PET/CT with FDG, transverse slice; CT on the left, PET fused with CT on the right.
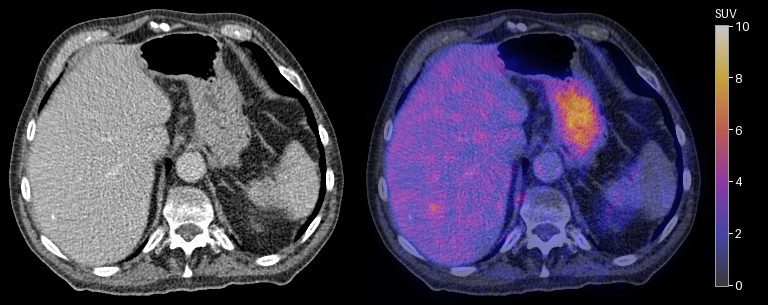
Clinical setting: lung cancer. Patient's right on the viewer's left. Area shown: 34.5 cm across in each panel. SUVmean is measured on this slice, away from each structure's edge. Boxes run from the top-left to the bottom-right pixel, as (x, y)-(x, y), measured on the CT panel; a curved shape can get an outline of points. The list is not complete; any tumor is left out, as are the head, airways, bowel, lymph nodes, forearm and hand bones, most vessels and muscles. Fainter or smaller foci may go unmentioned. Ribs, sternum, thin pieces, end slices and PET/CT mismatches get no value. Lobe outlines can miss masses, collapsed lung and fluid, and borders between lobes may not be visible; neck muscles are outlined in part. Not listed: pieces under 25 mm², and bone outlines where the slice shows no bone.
Lower chest and upper abdomen.
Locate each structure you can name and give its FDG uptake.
The liver is at (29, 44)-(171, 264), SUVmean 2.9. Left lower lobe: outline (272, 79) (293, 87) (305, 99) (313, 114) (324, 156) (324, 195) (318, 212) (299, 237) (297, 233) (311, 217) (320, 197) (322, 153) (319, 138) (309, 124) (300, 99) (279, 92) (272, 86). Right middle lobe at (41, 91)-(50, 104). Left upper lobe at outline (246, 44) (258, 45) (291, 86) (280, 83) (276, 78) (271, 80) (266, 77) (254, 51). Spleen (245, 141)-(318, 217): SUVmean 1.4, below the liver. Stomach, (140, 31)-(250, 166), SUVmean 2.9; within 1 cm of its outline or inside it: peak SUV 8.1 in this picture. Aorta (175, 153)-(205, 181): SUVmean 2.1, below the liver. Inferior vena cava: (146, 141)-(164, 160). Left deep back muscles, (195, 253)-(248, 275), SUVmean 1.1. Right deep back muscles, (123, 255)-(181, 281), SUVmean 0.9. Sternum at (161, 24)-(167, 29). The vertebrae (parts of two levels) are at (155, 201)-(219, 252) and (183, 265)-(191, 277), SUVmean 1.5. Right ribs at (28, 121)-(34, 140) and (21, 178)-(30, 200) and (143, 228)-(164, 251) and (41, 236)-(65, 258) and (95, 267)-(117, 275). Left ribs: (280, 67)-(302, 90) and (319, 125)-(327, 144) and (326, 171)-(333, 189) and (302, 218)-(319, 241) and (212, 228)-(233, 249) and (257, 256)-(278, 264).